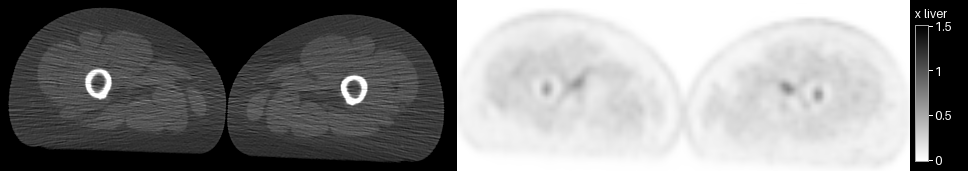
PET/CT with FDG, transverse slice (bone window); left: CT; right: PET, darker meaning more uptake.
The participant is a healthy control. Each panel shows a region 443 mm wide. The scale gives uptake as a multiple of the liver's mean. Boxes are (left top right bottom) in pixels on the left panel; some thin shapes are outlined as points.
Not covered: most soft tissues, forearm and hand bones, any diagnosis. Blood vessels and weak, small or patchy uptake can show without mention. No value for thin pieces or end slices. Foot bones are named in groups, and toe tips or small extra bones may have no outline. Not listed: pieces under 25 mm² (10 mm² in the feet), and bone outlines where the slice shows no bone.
The slice passes through the thighs.
Left femur, (340 74 368 105), about 0.3 x liver. The right femur is at (84 67 112 100), about 0.3 x liver.